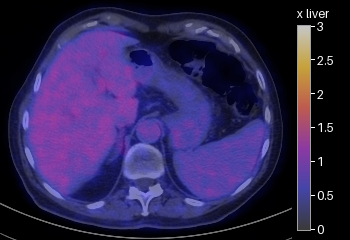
FDG PET/CT, axial view; fused image.
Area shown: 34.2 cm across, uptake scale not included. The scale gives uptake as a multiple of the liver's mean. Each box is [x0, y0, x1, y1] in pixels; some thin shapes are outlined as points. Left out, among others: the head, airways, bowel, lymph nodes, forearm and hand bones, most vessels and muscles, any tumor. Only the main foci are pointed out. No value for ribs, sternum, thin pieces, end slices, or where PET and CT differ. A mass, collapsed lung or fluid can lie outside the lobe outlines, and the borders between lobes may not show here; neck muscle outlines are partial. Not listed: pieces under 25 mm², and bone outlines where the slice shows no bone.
Abdomen.
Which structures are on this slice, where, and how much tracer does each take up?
[{"structure": "right adrenal gland", "location": "[109, 129, 123, 160]"}, {"structure": "liver", "location": "[29, 32, 138, 193]", "uptake": "here 1.0 times the whole liver's mean"}, {"structure": "spleen", "location": "[173, 119, 264, 197]", "uptake": "mean uptake 0.8 times the liver's"}, {"structure": "stomach", "location": "[127, 47, 211, 149]", "uptake": "mean uptake 0.6 times the liver's"}, {"structure": "aorta", "location": "[136, 119, 160, 142]", "uptake": "mean uptake 0.9 times the liver's"}, {"structure": "inferior vena cava", "location": "[115, 119, 126, 127]"}, {"structure": "portal and splenic vein", "location": "[97, 80, 104, 94]"}, {"structure": "left deep back muscles", "location": "[150, 195, 196, 217]", "uptake": "mean uptake 0.5 times the liver's"}, {"structure": "right deep back muscles", "location": "[98, 198, 139, 218]", "uptake": "mean uptake 0.5 times the liver's"}, {"structure": "vertebrae (parts of two levels)", "location": "[129, 144, 156, 152] and [134, 170, 162, 177] and [150, 185, 160, 190] and [127, 187, 135, 198] and outline 150,190 161,192 149,200 146,206 147,214 143,215 141,202 137,198 133,198 132,195 135,191 147,193"}, {"structure": "right ribs", "location": "[34, 74, 40, 91] and [23, 111, 27, 128] and [25, 147, 33, 166] and [43, 183, 62, 198] and [86, 202, 104, 208]"}, {"structure": "left ribs", "location": "[256, 71, 264, 89] and [265, 107, 269, 122] and [262, 140, 269, 156] and [233, 178, 251, 194] and [185, 199, 203, 205]"}]